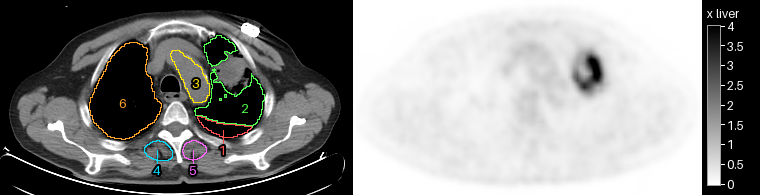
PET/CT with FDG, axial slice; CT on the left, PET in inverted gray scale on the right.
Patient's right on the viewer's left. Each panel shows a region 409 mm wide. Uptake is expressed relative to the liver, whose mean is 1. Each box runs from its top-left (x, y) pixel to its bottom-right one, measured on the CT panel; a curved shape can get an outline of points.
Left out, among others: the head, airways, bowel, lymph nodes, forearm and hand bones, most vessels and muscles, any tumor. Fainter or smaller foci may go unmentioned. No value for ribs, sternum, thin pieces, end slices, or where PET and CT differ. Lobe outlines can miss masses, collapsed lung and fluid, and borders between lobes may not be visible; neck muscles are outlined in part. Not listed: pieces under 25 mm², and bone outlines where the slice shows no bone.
The slice passes through the chest.
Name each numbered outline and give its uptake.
1: left lower lobe
2: left upper lobe, mean uptake 0.3 times the liver's
3: aorta, mean uptake 0.7 times the liver's
4: right deep back muscles, mean uptake 0.3 times the liver's
5: left deep back muscles, mean uptake 0.3 times the liver's
6: right upper lobe, mean uptake 0.2 times the liver's
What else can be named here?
Right lower lobe: (139, 124) to (151, 133)
Left scapula: outline (293, 116) (304, 119) (304, 122) (293, 125) (289, 135) (266, 152) (269, 165) (266, 168) (257, 167) (247, 158) (225, 161) (231, 154) (259, 152) (281, 140) (286, 135)
Right scapula: outline (59, 120) (63, 124) (66, 137) (84, 149) (100, 154) (117, 152) (129, 161) (125, 163) (115, 158) (105, 158) (95, 172) (88, 172) (85, 169) (88, 157) (84, 151) (65, 140) (59, 130) (48, 127) (49, 123); mean uptake 0.4 times the liver's
Sternum: (151, 20) to (199, 37)
Vertebra: (163, 102) to (188, 124) and outline (161, 131) (166, 131) (174, 138) (188, 131) (192, 134) (180, 146) (180, 161) (178, 161) (171, 144) (158, 135); mean uptake 0.7 times the liver's
Right ribs: (91, 47) to (115, 83) and (82, 107) to (90, 126) and (104, 140) to (124, 149)
Left ribs: (233, 39) to (254, 66) and (264, 95) to (272, 115) and (242, 130) to (260, 143)
There is a focus of increased uptake in the chest, left of the midline, next to the left upper lobe and a left rib (peak over 4 x liver, where the scale ends), at (219, 50) to (251, 94).